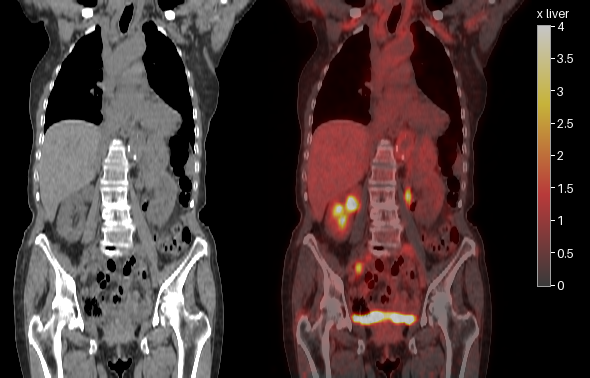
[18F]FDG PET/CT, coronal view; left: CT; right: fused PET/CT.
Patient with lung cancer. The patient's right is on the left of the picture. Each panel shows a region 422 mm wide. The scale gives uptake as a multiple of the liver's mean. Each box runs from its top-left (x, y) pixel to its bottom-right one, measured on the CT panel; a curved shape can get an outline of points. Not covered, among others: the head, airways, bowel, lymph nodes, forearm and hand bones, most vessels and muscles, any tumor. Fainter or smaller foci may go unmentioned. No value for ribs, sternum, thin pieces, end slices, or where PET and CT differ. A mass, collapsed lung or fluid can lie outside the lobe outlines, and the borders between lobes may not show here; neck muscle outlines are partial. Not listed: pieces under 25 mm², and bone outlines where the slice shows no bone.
The plane lies in the middle of the trunk.
Bladder: (127, 316) to (145, 321). The right kidney is at (57, 194) to (83, 243) and (86, 187) to (91, 193) and (79, 206) to (82, 211), about 1.4 x liver. Liver (39, 119) to (105, 221): here 1.0 times the whole liver's mean. Lower lobe of the left lung at (179, 106) to (194, 146). The lower lobe of the right lung is at (44, 87) to (101, 130), about 0.3 x liver. Middle lobe of the right lung (57, 84) to (101, 108): about 0.3 x liver. The upper lobe of the left lung is at (143, 22) to (190, 108), about 0.2 x liver. Upper lobe of the right lung (55, 28) to (101, 86): about 0.2 x liver. The spleen is at (186, 159) to (192, 174). The stomach with its contents is at (144, 137) to (176, 199), about 0.9 x liver. Heart muscle at outline (151, 100) (160, 100) (161, 103) (166, 103) (171, 109) (175, 109) (179, 116) (180, 124) (174, 133) (156, 133) (155, 130) (141, 127) (138, 119) (141, 119) (150, 128) (161, 128) (162, 131) (165, 128) (173, 127) (175, 119) (172, 112) (168, 111) (167, 108) (162, 108) (161, 105) (154, 105). Left atrium, (115, 87) to (146, 118), about 0.7 x liver. The right atrium is at (103, 100) to (124, 124), about 0.8 x liver. Left ventricle, (140, 103) to (174, 130), about 0.7 x liver. Aorta, (116, 37) to (145, 68) and (127, 134) to (145, 158), about 0.8 x liver. Left iliac artery at (135, 244) to (141, 252) and (150, 269) to (153, 277). Right iliac artery: (79, 259) to (90, 274). Left iliac vein at (126, 247) to (135, 255) and (151, 278) to (155, 286). The right iliac vein is at outline (94, 250) (100, 250) (101, 255) (100, 258) (93, 259) (90, 271) (83, 283) (81, 275) (87, 268) (88, 262) (91, 261) (91, 256). IVC: (102, 119) to (117, 136). Portal or splenic vein: (143, 169) to (151, 180). Pulmonary artery, (120, 62) to (143, 83), about 0.7 x liver. The left gluteus medius is at (197, 256) to (213, 308), about 0.3 x liver. Right gluteus medius, (24, 247) to (45, 318), about 0.4 x liver. Left gluteus minimus (184, 266) to (196, 311): about 0.2 x liver. The right gluteus minimus is at (39, 269) to (55, 315). The left iliopsoas muscle is at outline (130, 187) (134, 191) (136, 202) (142, 212) (142, 218) (153, 241) (155, 255) (158, 259) (158, 271) (161, 272) (165, 266) (169, 265) (169, 262) (181, 259) (187, 253) (182, 265) (176, 268) (162, 283) (156, 280) (148, 262) (142, 255) (137, 222) (133, 215) (133, 203) (129, 196), about 0.4 x liver. The right psoas muscle is at (83, 184) to (98, 261), about 0.3 x liver. The right iliopsoas muscle is at outline (54, 247) (55, 250) (66, 256) (72, 262) (72, 265) (75, 266) (77, 271) (74, 277) (71, 277) (70, 274) (67, 274) (61, 268) (58, 259) (54, 255), about 0.4 x liver. Left iliac bone and acetabulum, outline (196, 237) (201, 237) (201, 240) (205, 241) (206, 252) (192, 262) (185, 275) (181, 287) (183, 302) (168, 302) (163, 308) (159, 308) (158, 324) (153, 324) (156, 300) (162, 284) (188, 258), about 0.3 x liver. The left ischiopubic ramus and ischium are at (140, 337) to (148, 352). Left acetabulum: (160, 319) to (163, 324). Right iliac bone and acetabulum, outline (39, 234) (44, 234) (49, 249) (57, 259) (58, 265) (74, 281) (75, 296) (79, 315) (82, 319) (82, 330) (80, 327) (73, 327) (72, 312) (68, 308) (65, 308) (64, 305) (60, 305) (59, 308) (56, 305) (52, 305) (56, 296) (56, 272) (42, 247) (35, 243), about 0.4 x liver. Right ischiopubic ramus and ischium at (89, 341) to (96, 352). Left clavicle at (166, 12) to (173, 18). Right clavicle at (82, 9) to (92, 18). The left femur is at (161, 300) to (210, 377), about 0.2 x liver. Right femur (29, 303) to (74, 377): about 0.2 x liver. The left humerus is at (221, 0) to (226, 2). Vertebrae (parts of 7 levels) (112, 141) to (121, 149) and (105, 150) to (126, 165) and (101, 166) to (127, 183) and (100, 184) to (126, 205) and (102, 206) to (131, 227) and (102, 228) to (133, 249) and (105, 250) to (122, 255): about 0.6 x liver. Right ribs at (86, 28) to (93, 33) and (69, 44) to (73, 52) and (56, 66) to (60, 74) and (50, 81) to (52, 90) and (43, 100) to (47, 108) and (41, 116) to (44, 124) and (39, 134) to (43, 143) and (37, 153) to (39, 158) and (34, 172) to (37, 180). Left ribs at (158, 28) to (164, 33) and (177, 47) to (180, 55) and (186, 72) to (188, 77) and (189, 87) to (192, 96) and (193, 109) to (196, 118) and (195, 128) to (198, 136) and (194, 144) to (197, 152) and (195, 162) to (198, 171) and (194, 181) to (196, 190).
Increased uptake in or close to the bladder lies at (88, 309) to (147, 324); peak above the display maximum of 4 x liver. Increased uptake in or close to the right kidney lies at (64, 197) to (90, 227); peak above the display maximum of 4 x liver.
There is a focus of increased uptake at the edge of the right iliac vein (up to 3.1 x liver), at (88, 262) to (93, 274). There is a focus of increased uptake in the lower neck or upper chest, right of the midline (up to 1.4 x liver), at (83, 22) to (85, 24).
There is also increased uptake at (137, 191) to (142, 202) and (84, 316) to (88, 321) (brightest of these: peak above the display maximum of 4 x liver).